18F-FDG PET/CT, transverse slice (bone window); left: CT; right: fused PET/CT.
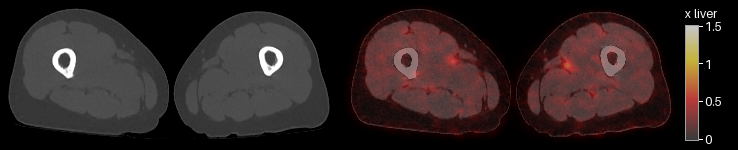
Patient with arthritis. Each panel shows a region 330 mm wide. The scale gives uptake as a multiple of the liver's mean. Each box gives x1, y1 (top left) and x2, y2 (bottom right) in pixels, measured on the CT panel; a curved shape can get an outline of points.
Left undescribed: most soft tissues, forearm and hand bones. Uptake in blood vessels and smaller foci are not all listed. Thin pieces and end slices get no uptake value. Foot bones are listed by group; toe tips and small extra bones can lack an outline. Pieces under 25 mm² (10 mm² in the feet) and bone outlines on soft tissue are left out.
The slice passes through the thighs.
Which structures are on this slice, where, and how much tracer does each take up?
[{"structure": "left femur", "location": "x1=258 y1=43 x2=283 y2=75", "uptake": "mean uptake 0.2 times the liver's"}, {"structure": "right femur", "location": "x1=52 y1=45 x2=76 y2=78", "uptake": "mean uptake 0.1 times the liver's"}]